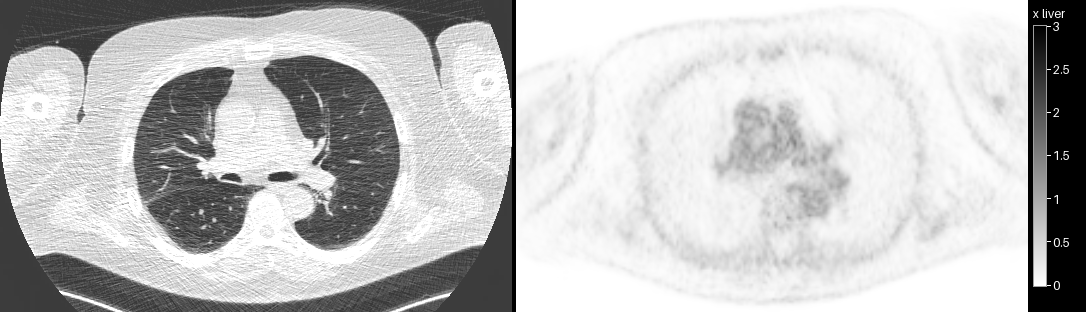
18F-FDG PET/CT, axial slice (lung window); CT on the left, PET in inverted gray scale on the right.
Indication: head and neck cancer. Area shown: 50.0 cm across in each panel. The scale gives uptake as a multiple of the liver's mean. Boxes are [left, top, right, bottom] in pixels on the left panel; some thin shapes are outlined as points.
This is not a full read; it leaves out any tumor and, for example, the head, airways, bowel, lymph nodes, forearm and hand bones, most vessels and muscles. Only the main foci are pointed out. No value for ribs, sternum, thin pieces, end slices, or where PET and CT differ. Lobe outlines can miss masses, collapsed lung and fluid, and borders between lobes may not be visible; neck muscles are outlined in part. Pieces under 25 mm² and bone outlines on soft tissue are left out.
Thoracic level.
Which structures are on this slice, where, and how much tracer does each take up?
| Structure | Location | Uptake |
|---|---|---|
| left lower lobe | [293, 172, 395, 250] | mean uptake 0.2 times the liver's |
| right lower lobe | [144, 183, 261, 253] | mean uptake 0.2 times the liver's |
| left upper lobe | [262, 57, 397, 177] | mean uptake 0.1 times the liver's |
| right upper lobe | [133, 69, 232, 204] | mean uptake 0.1 times the liver's |
| aorta | [218, 102, 254, 136] and [281, 188, 311, 219] | mean uptake 0.9 times the liver's |
| pulmonary artery | [215, 105, 305, 171] and [314, 172, 333, 188] | mean uptake 0.9 times the liver's |
| left deep back muscles | [274, 249, 313, 272] | mean uptake 0.5 times the liver's |
| right deep back muscles | [225, 247, 265, 271] | mean uptake 0.5 times the liver's |
| left humerus | [473, 70, 501, 97] | mean uptake 0.2 times the liver's |
| right humerus | [24, 94, 49, 119] | mean uptake 0.2 times the liver's |
| left scapula | [407, 216, 431, 241] | - |
| right scapula | [100, 221, 127, 245] | - |
| sternum | [242, 44, 274, 59] | - |
| vertebrae (parts of two levels) | [234, 196, 300, 255] and [268, 254, 273, 265] | mean uptake 0.5 times the liver's |
| right ribs | [150, 70, 176, 92] and [123, 139, 133, 162] and [128, 189, 141, 215] and [220, 220, 251, 256] and outline 157,240 179,252 206,255 208,259 212,259 196,266 179,263 155,245 | - |
| left ribs | [335, 53, 362, 70] and [395, 114, 405, 142] and [393, 175, 406, 208] and outline 285,220 299,238 326,252 345,252 371,239 373,244 352,261 325,261 303,251 287,234 283,225 | - |